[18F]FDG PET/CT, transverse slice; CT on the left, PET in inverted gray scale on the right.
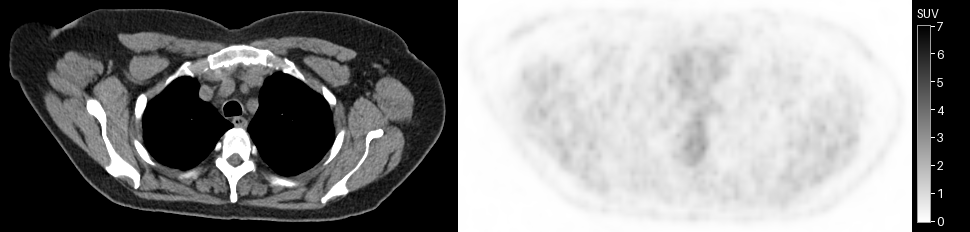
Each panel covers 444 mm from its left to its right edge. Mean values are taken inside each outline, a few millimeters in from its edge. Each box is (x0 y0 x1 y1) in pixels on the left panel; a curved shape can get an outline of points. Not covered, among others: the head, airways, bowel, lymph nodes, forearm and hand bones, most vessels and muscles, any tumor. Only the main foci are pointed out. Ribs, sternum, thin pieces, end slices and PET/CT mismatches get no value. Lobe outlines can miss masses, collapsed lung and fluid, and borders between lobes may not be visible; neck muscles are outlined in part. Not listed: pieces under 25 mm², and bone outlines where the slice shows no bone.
Chest.
[{"structure": "left lower lobe", "location": "(255 140 325 175)", "uptake": "SUVmean 0.6"}, {"structure": "left upper lobe", "location": "(249 73 332 150)", "uptake": "SUVmean 0.6"}, {"structure": "right upper lobe", "location": "(142 77 232 169)", "uptake": "SUVmean 0.7"}, {"structure": "left deep back muscles", "location": "(238 174 268 198)", "uptake": "SUVmean 0.9"}, {"structure": "right deep back muscles", "location": "(196 171 228 196)", "uptake": "SUVmean 0.7"}, {"structure": "left scapula", "location": "outline 378,129 382,134 369,142 366,156 346,181 346,191 323,201 322,198 330,189 348,174 364,155 368,133"}, {"structure": "right scapula", "location": "outline 91,99 96,100 105,113 106,136 112,147 138,173 137,186 129,177 113,175 106,168 110,159 101,124 87,109 87,102", "uptake": "SUVmean 1.0"}, {"structure": "sternum", "location": "(208 45 266 67)"}, {"structure": "vertebra", "location": "(216 133 252 201)", "uptake": "SUVmean 1.7"}, {"structure": "right ribs", "location": "(165 62 192 84) and (136 96 144 116) and (136 142 154 164)"}, {"structure": "left ribs", "location": "(284 59 304 81) and (324 88 335 104) and (324 133 343 164) and (273 179 292 184)"}]